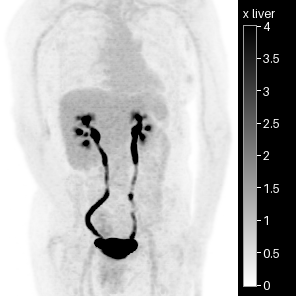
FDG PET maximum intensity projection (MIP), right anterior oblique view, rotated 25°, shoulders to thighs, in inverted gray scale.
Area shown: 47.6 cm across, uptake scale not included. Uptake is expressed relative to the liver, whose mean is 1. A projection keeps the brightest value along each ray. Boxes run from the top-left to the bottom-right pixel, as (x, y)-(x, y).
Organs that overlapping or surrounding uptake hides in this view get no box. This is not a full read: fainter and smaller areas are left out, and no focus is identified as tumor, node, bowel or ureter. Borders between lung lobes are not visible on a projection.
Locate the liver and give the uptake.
At (58, 87)-(154, 172); projected value about 1.1 x the liver's mean.
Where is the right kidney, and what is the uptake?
At (66, 104)-(103, 155); peak over 4 x liver, where the scale ends.
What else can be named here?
Left kidney: (124, 102)-(159, 152); peak over 4 x liver, where the scale ends
Urinary bladder: (92, 228)-(139, 261); peak over 4 x liver, where the scale ends
Spleen: (138, 92)-(171, 125); projected value about 0.9 x the liver's mean
Further areas of uptake project over the abdomen or pelvis at (84, 186)-(110, 234), (99, 146)-(109, 185), (130, 212)-(137, 230) and (127, 191)-(133, 202); brightest of these: peak over 4 x liver, where the scale ends.